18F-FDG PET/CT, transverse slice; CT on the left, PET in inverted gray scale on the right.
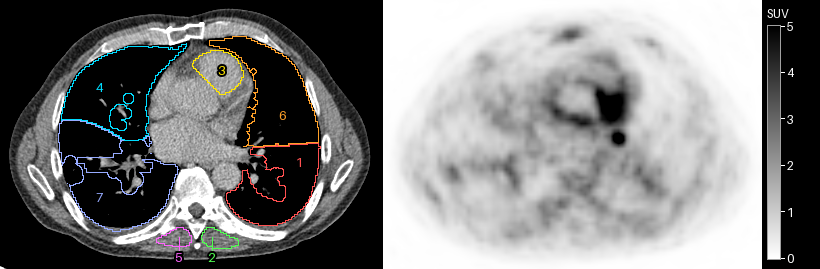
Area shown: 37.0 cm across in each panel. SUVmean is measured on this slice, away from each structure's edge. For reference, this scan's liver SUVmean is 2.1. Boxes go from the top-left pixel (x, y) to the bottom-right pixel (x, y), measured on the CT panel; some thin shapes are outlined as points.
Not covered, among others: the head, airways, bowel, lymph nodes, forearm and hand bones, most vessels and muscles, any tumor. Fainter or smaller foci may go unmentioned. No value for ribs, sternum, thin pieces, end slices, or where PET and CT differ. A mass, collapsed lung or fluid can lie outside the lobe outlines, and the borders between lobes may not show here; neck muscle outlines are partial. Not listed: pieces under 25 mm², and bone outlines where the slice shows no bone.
Thoracic level.
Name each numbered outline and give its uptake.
1: left lower lobe, SUVmean 1.2, below the liver
2: left deep back muscles, SUVmean 1.0
3: right ventricle, SUVmean 2.0, similar to the liver
4: right middle lobe, SUVmean 1.1, below the liver
5: right deep back muscles, SUVmean 0.8
6: left upper lobe, SUVmean 0.7, well below the liver
7: right lower lobe, SUVmean 1.1, below the liver
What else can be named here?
Right upper lobe: (159, 46) to (177, 48)
Myocardium: (222, 87) to (237, 99); peak above SUV 5, the top of the scale
Left atrium: (155, 116) to (225, 160); SUVmean 1.9, similar to the liver
Right atrium: (149, 69) to (174, 112); SUVmean 2.1, similar to the liver
Aorta: (170, 80) to (214, 114) and (212, 163) to (240, 189); SUVmean 1.6, below the liver
Left scapula: (331, 160) to (352, 190); SUVmean 1.0
Right scapula: outline (29, 165) (34, 166) (43, 175) (53, 193) (52, 199) (47, 197) (31, 177) (28, 171); SUVmean 1.3
Sternum: (165, 23) to (205, 44)
Vertebrae (parts of two levels): outline (196, 168) (206, 174) (212, 185) (212, 211) (230, 233) (215, 220) (203, 219) (207, 209) (196, 200) (186, 206) (190, 217) (176, 217) (182, 210) (180, 201) (191, 194) (190, 178) (177, 185) (177, 177) (182, 171) and (187, 221) to (206, 237) and (164, 224) to (172, 233)
Right ribs: (93, 39) to (114, 54) and (53, 93) to (63, 129) and (52, 150) to (61, 179) and (64, 193) to (88, 229) and outline (171, 200) (176, 203) (177, 211) (161, 232) (135, 242) (116, 242) (116, 238) (138, 232) (156, 221)
Left ribs: (259, 35) to (282, 51) and (306, 80) to (318, 114) and (321, 135) to (329, 162) and (303, 183) to (322, 222) and outline (220, 198) (225, 208) (243, 224) (285, 234) (280, 239) (270, 240) (232, 232) (216, 211)
A focus of increased uptake lies in the chest, left of the midline, next to the left upper lobe, at (229, 128) to (243, 147); peak above SUV 5, the top of the scale. There is a focus of increased uptake in the chest, right of the midline (peak SUV 3.4 in this picture), at (120, 157) to (133, 185). A focus of increased uptake lies in the right lung field, at (67, 168) to (73, 177); peak SUV 3.1 in this picture.